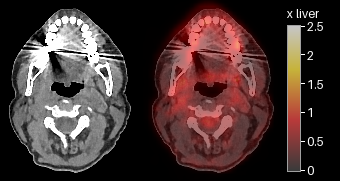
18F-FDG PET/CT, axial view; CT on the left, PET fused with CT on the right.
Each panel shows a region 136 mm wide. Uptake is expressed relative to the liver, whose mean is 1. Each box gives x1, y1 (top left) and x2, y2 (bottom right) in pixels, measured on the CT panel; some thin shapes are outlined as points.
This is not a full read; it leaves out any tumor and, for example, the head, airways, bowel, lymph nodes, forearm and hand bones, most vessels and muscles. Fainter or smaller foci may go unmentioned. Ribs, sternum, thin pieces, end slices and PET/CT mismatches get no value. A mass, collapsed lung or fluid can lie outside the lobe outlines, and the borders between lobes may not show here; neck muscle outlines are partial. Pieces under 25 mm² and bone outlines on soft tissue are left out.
Level of the upper cervical spine.
Anatomy and uptake:
Cervical vertebrae (parts of two levels): x1=43 y1=104 x2=82 y2=128 and x1=78 y1=115 x2=88 y2=123 and x1=72 y1=122 x2=88 y2=134